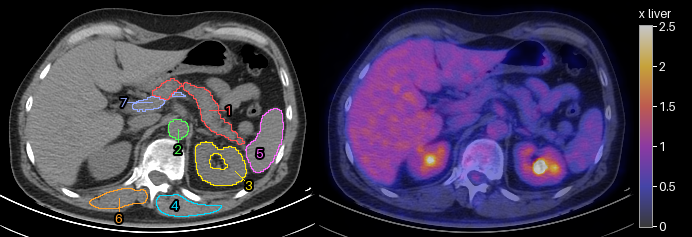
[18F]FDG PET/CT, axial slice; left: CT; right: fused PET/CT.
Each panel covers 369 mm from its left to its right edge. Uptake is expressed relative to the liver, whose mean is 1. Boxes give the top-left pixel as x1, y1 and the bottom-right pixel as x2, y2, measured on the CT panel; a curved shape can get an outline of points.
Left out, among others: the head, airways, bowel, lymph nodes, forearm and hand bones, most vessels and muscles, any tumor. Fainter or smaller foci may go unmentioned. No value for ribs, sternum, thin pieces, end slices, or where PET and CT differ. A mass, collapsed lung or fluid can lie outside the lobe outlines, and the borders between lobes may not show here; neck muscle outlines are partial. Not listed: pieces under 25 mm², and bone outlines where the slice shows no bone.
Abdomen.
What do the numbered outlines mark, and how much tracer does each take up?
1: pancreas, about 0.6 x liver
2: aorta, about 0.8 x liver
3: left kidney, about 1.2 x liver
4: left paraspinal muscles, about 0.3 x liver
5: spleen, about 0.7 x liver
6: right paraspinal muscles, about 0.3 x liver
7: portal or splenic vein, about 0.8 x liver
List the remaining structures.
Left adrenal: x1=196 y1=128 x2=209 y2=135
Right adrenal: x1=124 y1=128 x2=137 y2=132
Right kidney: x1=88 y1=141 x2=131 y2=178; about 1.4 x liver
Liver: x1=28 y1=39 x2=187 y2=185; mean uptake on this slice 1.0 times the whole liver's mean
Stomach with its contents: x1=142 y1=40 x2=232 y2=86; about 0.3 x liver
IVC: x1=128 y1=112 x2=159 y2=129; about 0.8 x liver
Vertebra: x1=136 y1=139 x2=183 y2=201; about 0.8 x liver
Right ribs: x1=40 y1=64 x2=49 y2=78 and x1=26 y1=97 x2=31 y2=110 and x1=27 y1=143 x2=33 y2=162 and x1=124 y1=170 x2=139 y2=184 and x1=62 y1=188 x2=77 y2=197
Left ribs: x1=280 y1=69 x2=287 y2=85 and x1=287 y1=106 x2=291 y2=119 and x1=276 y1=146 x2=283 y2=162 and x1=236 y1=186 x2=252 y2=197 and x1=183 y1=190 x2=200 y2=200
On PET there is increased uptake at x1=214 y1=159 x2=228 y2=173 and x1=232 y1=166 x2=237 y2=169, in or next to the left kidney (highest among them: peak above the display maximum of 2.5 x liver). On PET there is increased uptake at x1=107 y1=156 x2=115 y2=164, in or next to the right kidney (peak above the display maximum of 2.5 x liver).